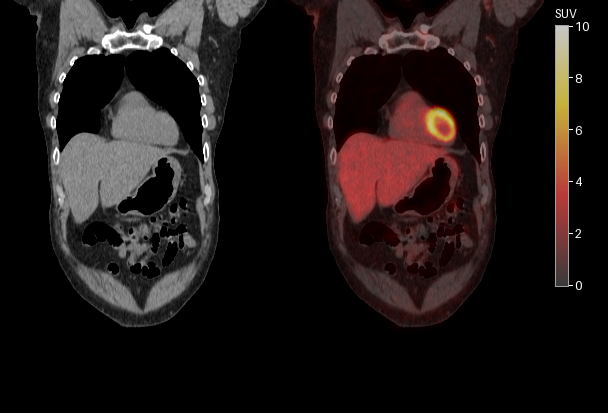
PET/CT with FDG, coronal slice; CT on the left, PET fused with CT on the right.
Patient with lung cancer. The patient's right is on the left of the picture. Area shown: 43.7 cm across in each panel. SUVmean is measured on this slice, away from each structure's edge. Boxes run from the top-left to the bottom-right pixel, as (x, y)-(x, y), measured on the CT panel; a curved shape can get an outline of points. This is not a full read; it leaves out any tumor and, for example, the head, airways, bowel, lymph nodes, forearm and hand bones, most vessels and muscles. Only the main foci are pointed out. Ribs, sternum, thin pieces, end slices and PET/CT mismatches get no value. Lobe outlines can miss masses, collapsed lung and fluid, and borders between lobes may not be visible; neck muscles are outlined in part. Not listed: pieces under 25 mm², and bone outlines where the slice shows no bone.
The plane lies in the front part of the trunk.
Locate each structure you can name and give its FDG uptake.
On this slice:
- Liver: (60, 134)-(170, 222); SUVmean 2.8
- Right middle lobe: (56, 97)-(110, 148); SUVmean 0.3
- Left upper lobe: (126, 49)-(202, 161); SUVmean 0.3
- Right upper lobe: (61, 54)-(122, 97); SUVmean 0.4
- Stomach: (115, 155)-(180, 215); SUVmean 0.7
- Myocardium: (147, 111)-(179, 145); SUVmean 6.0
- Left ventricle: (155, 116)-(176, 141); SUVmean 4.3
- Right ventricle: (112, 91)-(158, 145); SUVmean 2.0
- Left clavicle: (143, 25)-(149, 34)
- Sternum: (109, 30)-(148, 52)
- Right ribs: (88, 49)-(97, 53) and (70, 58)-(76, 66) and (59, 74)-(64, 82) and (54, 93)-(58, 103) and (51, 118)-(55, 129) and (53, 149)-(58, 164)
- Left ribs: (170, 49)-(176, 55) and (187, 63)-(192, 69) and (197, 76)-(202, 85) and (201, 95)-(205, 104) and (202, 116)-(206, 127) and (203, 144)-(207, 161)